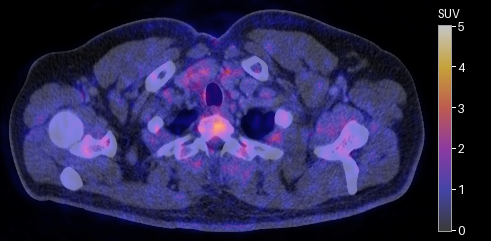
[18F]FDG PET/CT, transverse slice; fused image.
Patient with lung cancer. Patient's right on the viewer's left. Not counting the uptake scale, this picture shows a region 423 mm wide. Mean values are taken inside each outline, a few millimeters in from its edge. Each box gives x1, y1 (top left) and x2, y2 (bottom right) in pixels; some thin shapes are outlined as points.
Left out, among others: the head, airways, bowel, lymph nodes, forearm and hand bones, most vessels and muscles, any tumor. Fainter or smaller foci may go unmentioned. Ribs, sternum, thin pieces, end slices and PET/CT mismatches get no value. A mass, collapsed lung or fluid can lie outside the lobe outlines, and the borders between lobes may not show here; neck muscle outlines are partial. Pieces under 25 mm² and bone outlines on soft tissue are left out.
Lower neck and top of the chest.
Left upper lobe: x1=243 y1=111 x2=272 y2=137. Right upper lobe: x1=170 y1=111 x2=194 y2=133. Left thyroid lobe: x1=221 y1=74 x2=237 y2=88 and x1=213 y1=63 x2=217 y2=77. The right thyroid lobe is at x1=198 y1=63 x2=212 y2=79. Left deep back muscles x1=221 y1=157 x2=254 y2=188: SUVmean about 1.2. The right deep back muscles are at x1=178 y1=155 x2=209 y2=188, SUVmean about 0.9. Left clavicle x1=242 y1=56 x2=268 y2=80: SUVmean about 1.1. Right clavicle, x1=145 y1=61 x2=175 y2=92, SUVmean about 1.1. Right humerus, x1=48 y1=111 x2=85 y2=149, SUVmean about 0.9. Left scapula x1=314 y1=121 x2=367 y2=193: SUVmean about 1.2. Right scapula, x1=67 y1=131 x2=115 y2=158 and x1=60 y1=167 x2=81 y2=189, SUVmean about 1.3. Vertebrae (parts of two levels), x1=198 y1=115 x2=232 y2=137 and x1=175 y1=137 x2=206 y2=159 and x1=223 y1=138 x2=252 y2=161, SUVmean about 2.2. The right ribs are at x1=149 y1=117 x2=162 y2=131 and x1=158 y1=136 x2=191 y2=154. Left ribs: x1=275 y1=111 x2=291 y2=127 and outline 235,135 279,149 282,154 276,158 255,154.